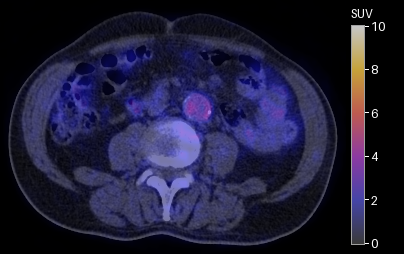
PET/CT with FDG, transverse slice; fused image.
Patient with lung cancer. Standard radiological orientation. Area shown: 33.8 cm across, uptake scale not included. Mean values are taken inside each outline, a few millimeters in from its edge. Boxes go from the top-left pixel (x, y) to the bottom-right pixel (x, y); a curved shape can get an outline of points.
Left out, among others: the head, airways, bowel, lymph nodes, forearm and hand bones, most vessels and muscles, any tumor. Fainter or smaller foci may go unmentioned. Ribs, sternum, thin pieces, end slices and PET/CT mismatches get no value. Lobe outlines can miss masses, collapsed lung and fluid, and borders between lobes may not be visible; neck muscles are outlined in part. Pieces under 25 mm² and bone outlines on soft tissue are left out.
The slice passes through the abdomen.
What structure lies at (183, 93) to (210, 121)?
Aorta, mean SUV 2.9.
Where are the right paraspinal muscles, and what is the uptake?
At (92, 185) to (159, 222); mean SUV 0.8.
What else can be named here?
Right psoas muscle: (109, 125) to (141, 168); mean SUV 1.0
Vertebrae (parts of two levels): (154, 122) to (201, 167) and (137, 169) to (151, 184) and (186, 174) to (193, 182) and outline (149, 177) (157, 177) (169, 188) (174, 180) (187, 179) (187, 187) (178, 188) (171, 197) (168, 219) (163, 218) (162, 196) (156, 187) (146, 182); mean SUV 1.5
Left psoas muscle: (206, 133) to (236, 173); mean SUV 1.1
IVC: (148, 102) to (165, 115)
Left paraspinal muscles: (175, 186) to (239, 227); mean SUV 0.8